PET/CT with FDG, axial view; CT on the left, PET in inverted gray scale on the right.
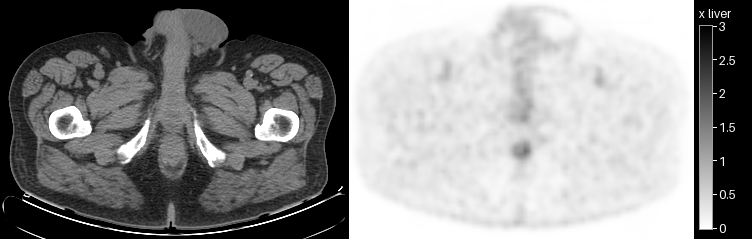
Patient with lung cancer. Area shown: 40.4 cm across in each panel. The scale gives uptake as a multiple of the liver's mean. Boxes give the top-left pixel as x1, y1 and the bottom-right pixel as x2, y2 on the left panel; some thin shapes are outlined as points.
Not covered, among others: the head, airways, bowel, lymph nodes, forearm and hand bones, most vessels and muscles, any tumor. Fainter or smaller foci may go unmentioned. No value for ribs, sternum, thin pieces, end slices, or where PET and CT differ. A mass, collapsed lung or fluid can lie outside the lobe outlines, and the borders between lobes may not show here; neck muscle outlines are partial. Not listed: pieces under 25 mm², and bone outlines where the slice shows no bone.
Pelvic level.
The left gluteus maximus is at x1=202 y1=151 x2=303 y2=210, mean uptake 0.3 times the liver's. Right gluteus maximus, x1=39 y1=150 x2=139 y2=206, mean uptake 0.3 times the liver's. Left inferior pubic (ischiopubic) ramus and ischium at outline 195,120 209,143 224,155 213,166 209,164 197,143. Right inferior pubic (ischiopubic) ramus and ischium: outline 147,120 149,123 143,144 124,163 118,149 130,141. Left femur x1=256 y1=108 x2=299 y2=141: mean uptake 0.3 times the liver's. Right femur, x1=49 y1=106 x2=90 y2=139, mean uptake 0.4 times the liver's.